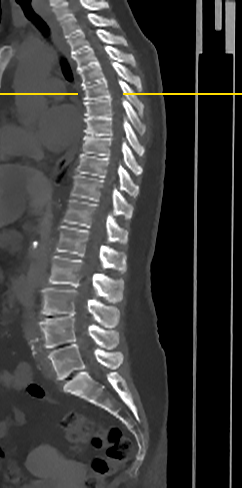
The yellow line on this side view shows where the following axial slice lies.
The line crosses the T6 vertebral body.
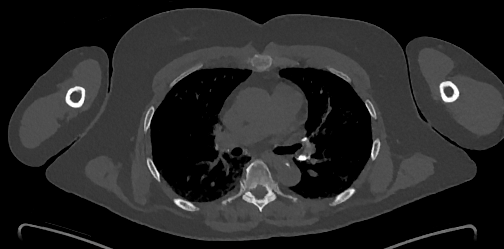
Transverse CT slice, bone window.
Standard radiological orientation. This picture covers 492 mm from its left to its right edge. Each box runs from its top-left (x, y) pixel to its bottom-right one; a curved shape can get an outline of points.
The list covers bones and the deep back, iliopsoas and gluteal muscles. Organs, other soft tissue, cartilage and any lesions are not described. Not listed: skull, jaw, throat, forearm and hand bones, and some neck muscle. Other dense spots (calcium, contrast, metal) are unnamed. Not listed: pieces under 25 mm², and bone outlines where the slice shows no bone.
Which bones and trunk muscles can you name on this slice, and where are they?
| Structure | Location |
|---|---|
| T6 vertebra | (244, 161) to (274, 189) and (243, 193) to (275, 211) |
| part of T7 | (264, 188) to (272, 197) and (246, 192) to (254, 197) |
| left 3rd rib | (329, 68) to (349, 81) |
| left 4th rib | (366, 99) to (376, 118) |
| left 5th rib | (370, 139) to (379, 160) |
| left 6th rib | (329, 188) to (354, 204) |
| left 7th rib | (273, 182) to (300, 203) |
| right 3rd rib | (170, 65) to (202, 86) |
| right 4th rib | (144, 107) to (154, 132) |
| right 5th rib | (147, 158) to (160, 181) |
| right 6th rib | (172, 197) to (199, 211) |
| right 7th rib | (219, 181) to (245, 206) |
| sternum | (249, 55) to (275, 70) |
| left humerus | (440, 80) to (461, 102) |
| right humerus | (64, 86) to (84, 108) |
| left deep back muscles | (266, 201) to (300, 218) |
| right deep back muscles | (224, 202) to (257, 221) |